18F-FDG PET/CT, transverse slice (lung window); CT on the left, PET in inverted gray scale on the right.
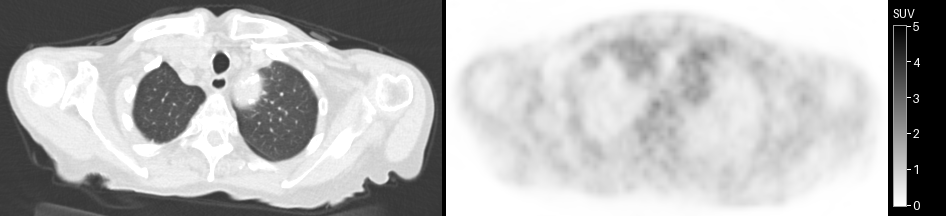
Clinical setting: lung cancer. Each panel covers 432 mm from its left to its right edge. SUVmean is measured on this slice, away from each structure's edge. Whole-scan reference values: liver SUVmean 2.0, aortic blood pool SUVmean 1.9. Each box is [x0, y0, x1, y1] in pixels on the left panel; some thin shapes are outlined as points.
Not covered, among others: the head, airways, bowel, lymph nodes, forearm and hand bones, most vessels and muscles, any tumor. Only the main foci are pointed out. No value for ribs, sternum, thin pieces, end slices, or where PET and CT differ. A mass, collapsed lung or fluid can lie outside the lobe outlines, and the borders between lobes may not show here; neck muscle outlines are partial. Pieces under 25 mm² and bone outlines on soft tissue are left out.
Thoracic level.
Upper lobe of the left lung, [232, 61, 317, 160], mean SUV 0.5, well below the liver. Upper lobe of the right lung, [132, 61, 205, 142], mean SUV 0.5, well below the liver. Right lobe of the thyroid: [202, 36, 212, 49]. Aorta: [241, 85, 254, 97]. Left paraspinal muscles, [217, 155, 245, 177], mean SUV 1.0. Right paraspinal muscles [175, 149, 207, 174]: mean SUV 0.9. Left clavicle [232, 16, 286, 38]: mean SUV 0.6. The right clavicle is at [134, 16, 202, 40], mean SUV 0.6. The left humerus is at [374, 72, 412, 111], mean SUV 0.4. Right humerus, [24, 60, 65, 106], mean SUV 0.4. The left scapula is at outline 350,125 353,125 355,135 343,155 338,158 327,156 291,186 283,185 284,180 292,181 311,168 and [364, 99, 374, 122], mean SUV 1.1. The right scapula is at outline 85,61 97,74 92,105 96,127 118,151 132,158 137,166 145,167 145,176 138,174 106,147 75,105 60,107 67,83 77,76 79,63, mean SUV 0.8. Vertebrae (parts of two levels) [197, 95, 231, 122] and outline 204,125 227,126 227,142 231,145 231,150 214,163 211,181 208,179 211,173 208,157 197,147 183,145 184,141 196,138: mean SUV 1.5. Right ribs at [144, 57, 160, 71] and [126, 86, 134, 102] and [123, 115, 131, 130] and [182, 119, 199, 136] and [134, 145, 160, 156]. Left ribs: [268, 46, 287, 60] and [303, 71, 317, 87] and [318, 98, 327, 114] and [231, 122, 236, 132] and [308, 134, 322, 153] and [257, 161, 273, 168].